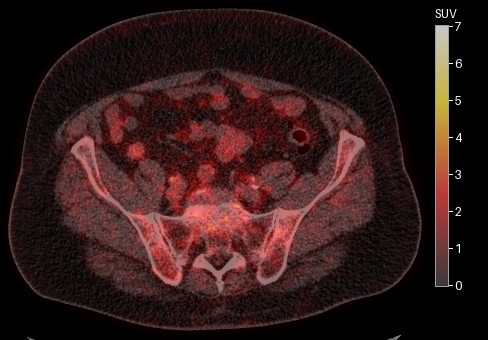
PET/CT with FDG, transverse slice; PET fused with CT.
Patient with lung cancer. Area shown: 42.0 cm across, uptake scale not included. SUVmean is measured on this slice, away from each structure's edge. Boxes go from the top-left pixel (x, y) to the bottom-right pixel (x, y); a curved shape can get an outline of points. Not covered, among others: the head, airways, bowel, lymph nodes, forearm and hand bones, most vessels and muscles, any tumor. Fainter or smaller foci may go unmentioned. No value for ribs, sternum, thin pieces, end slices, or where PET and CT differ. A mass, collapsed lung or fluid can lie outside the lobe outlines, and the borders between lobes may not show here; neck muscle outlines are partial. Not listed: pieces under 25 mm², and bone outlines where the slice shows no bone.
The slice passes through the pelvis.
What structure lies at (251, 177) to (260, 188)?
Left iliac artery.
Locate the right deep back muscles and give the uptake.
At (185, 271) to (213, 294); SUVmean about 0.9.
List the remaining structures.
Left iliopsoas: (260, 143) to (337, 206); SUVmean about 0.8
Left deep back muscles: (228, 272) to (253, 291); SUVmean about 0.8
Left ilium: outline (340, 130) (361, 138) (364, 143) (342, 179) (323, 194) (297, 224) (282, 273) (271, 282) (261, 283) (257, 279) (258, 263) (274, 236) (275, 212) (301, 207) (332, 179) (337, 168); SUVmean about 1.6
Left iliac vein: (235, 184) to (260, 202); SUVmean about 1.2
Right iliac vein: (166, 186) to (182, 202)
Sacrum: (155, 201) to (276, 290); SUVmean about 1.7
Right iliac artery: (168, 175) to (182, 185)
Right gluteus minimus: (88, 183) to (94, 194)
Left gluteus medius: (292, 157) to (371, 254); SUVmean about 0.8
Right gluteus maximus: (81, 247) to (156, 294); SUVmean about 0.6
Right ilium: outline (84, 137) (93, 141) (100, 180) (108, 191) (135, 214) (153, 212) (156, 215) (154, 220) (160, 237) (168, 253) (179, 264) (180, 280) (176, 285) (165, 282) (152, 270) (145, 244) (134, 224) (98, 193) (83, 164) (72, 153) (74, 144); SUVmean about 1.7
Right gluteus medius: (54, 166) to (142, 256); SUVmean about 0.8
Left gluteus maximus: (286, 246) to (344, 286); SUVmean about 0.6
Right iliopsoas: (97, 152) to (164, 211); SUVmean about 0.8